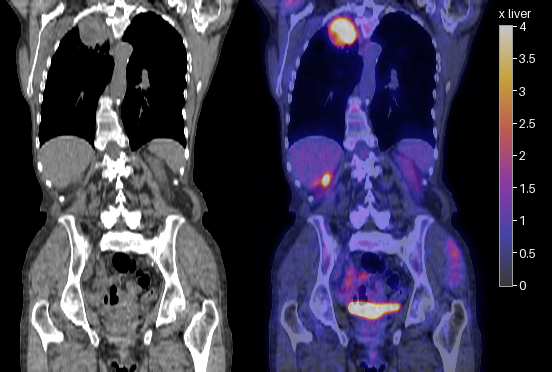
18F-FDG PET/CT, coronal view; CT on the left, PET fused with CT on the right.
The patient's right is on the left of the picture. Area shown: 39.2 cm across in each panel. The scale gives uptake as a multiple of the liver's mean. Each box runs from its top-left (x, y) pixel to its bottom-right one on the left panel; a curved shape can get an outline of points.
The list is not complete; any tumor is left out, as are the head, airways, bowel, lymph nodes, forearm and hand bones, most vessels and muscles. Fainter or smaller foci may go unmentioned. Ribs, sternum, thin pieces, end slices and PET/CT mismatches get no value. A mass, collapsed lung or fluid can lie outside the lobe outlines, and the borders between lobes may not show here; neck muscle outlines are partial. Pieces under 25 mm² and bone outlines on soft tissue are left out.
The plane lies in the middle of the trunk.
| Structure | Location | Uptake |
|---|---|---|
| urinary bladder | (129, 306) to (145, 315) | peak above 4 times the liver's mean, the top of the scale |
| left kidney | (147, 156) to (165, 180) | - |
| liver | (42, 138) to (93, 187) | here 1.1 times the whole liver's mean away from the focus |
| left lower lobe | (122, 59) to (185, 149) | mean uptake 0.3 times the liver's |
| right lower lobe | (39, 53) to (113, 146) | mean uptake 0.3 times the liver's |
| left upper lobe | (123, 13) to (186, 93) | mean uptake 0.2 times the liver's |
| right upper lobe | outline (72, 28) (75, 28) (79, 38) (75, 44) (78, 50) (86, 50) (87, 47) (88, 50) (94, 50) (95, 47) (104, 47) (105, 44) (109, 44) (108, 52) (104, 52) (103, 55) (91, 52) (92, 58) (80, 58) (79, 62) (54, 62) (53, 65) (50, 65) (64, 34) (68, 34) | mean uptake 0.3 times the liver's |
| spleen | (148, 138) to (183, 171) | mean uptake 1.0 times the liver's |
| aorta | (110, 44) to (132, 102) | mean uptake 0.8 times the liver's |
| pulmonary artery | (143, 69) to (147, 83) | - |
| left deep back muscles | (127, 172) to (151, 215) and (127, 0) to (135, 2) | mean uptake 0.5 times the liver's |
| right deep back muscles | (89, 178) to (109, 215) and (99, 0) to (112, 5) | mean uptake 0.5 times the liver's |
| left gluteus medius | (178, 225) to (215, 296) | mean uptake 0.8 times the liver's outside the focus |
| right gluteus medius | (32, 222) to (66, 299) | mean uptake 0.5 times the liver's |
| left gluteus minimus | outline (179, 269) (181, 272) (183, 272) (189, 287) (193, 291) (194, 296) (189, 296) (189, 294) (184, 290) (183, 284) (181, 283) | - |
| right gluteus minimus | (56, 269) to (66, 296) | - |
| left ilium and acetabulum | (155, 216) to (184, 324) | mean uptake 0.8 times the liver's |
| left inferior pubic (ischiopubic) ramus and ischium | (143, 331) to (151, 343) | - |
| right ilium, acetabulum and ischium | outline (60, 216) (72, 216) (78, 237) (82, 238) (85, 244) (84, 265) (79, 275) (79, 293) (82, 297) (82, 305) (89, 330) (95, 331) (98, 338) (97, 346) (91, 343) (88, 331) (81, 324) (75, 324) (74, 321) (67, 318) (61, 305) (61, 297) (69, 277) (71, 247) (67, 228) (59, 221) | mean uptake 0.8 times the liver's |
| sacrum | (100, 231) to (156, 258) | mean uptake 0.9 times the liver's |
| left clavicle | (169, 0) to (180, 5) | - |
| left femur | (184, 300) to (218, 371) and (176, 303) to (185, 312) | mean uptake 0.3 times the liver's |
| right femur | (31, 300) to (62, 349) | mean uptake 0.3 times the liver's |
| left humerus | (195, 0) to (220, 24) | mean uptake 0.3 times the liver's |
| left scapula | (192, 9) to (207, 33) and (177, 3) to (186, 15) and (197, 81) to (200, 90) | mean uptake 0.7 times the liver's |
| right scapula | outline (59, 3) (62, 3) (63, 12) (60, 12) (59, 15) (55, 15) (54, 18) (51, 18) (50, 21) (48, 21) (47, 24) (44, 25) (43, 30) (40, 34) (38, 49) (36, 53) (36, 62) (33, 69) (33, 77) (31, 81) (32, 93) (29, 96) (27, 88) (39, 40) (39, 31) (42, 27) (42, 16) (43, 13) (53, 13) (54, 9) (57, 8) | mean uptake 0.8 times the liver's |
| vertebrae (parts of 11 levels) | (114, 0) to (125, 5) and (98, 3) to (136, 24) and (112, 22) to (125, 33) and (97, 106) to (115, 118) and (97, 116) to (120, 137) and (97, 134) to (123, 149) and (97, 153) to (131, 180) and (127, 166) to (132, 174) and (102, 169) to (107, 177) and (116, 178) to (122, 187) and (116, 191) to (124, 202) and (104, 203) to (136, 218) and (101, 213) to (115, 224) and (126, 213) to (140, 224) | mean uptake 1.0 times the liver's |
| right ribs | outline (93, 6) (95, 6) (97, 12) (90, 12) (89, 15) (84, 15) (83, 18) (79, 19) (79, 21) (75, 21) (77, 16) (80, 15) (80, 13) (84, 13) (85, 9) (92, 9) and (106, 19) to (109, 27) and (55, 41) to (58, 49) and (47, 59) to (49, 68) and (43, 72) to (46, 80) and (40, 81) to (44, 90) and (39, 94) to (42, 102) and (37, 116) to (40, 124) and (36, 138) to (38, 146) and (38, 163) to (41, 171) and (46, 181) to (49, 187) and (60, 197) to (63, 202) | - |
| left ribs | (136, 6) to (145, 12) and (163, 16) to (172, 24) and (183, 41) to (186, 46) and (187, 53) to (190, 62) and (187, 66) to (191, 71) and (186, 75) to (188, 83) and (184, 91) to (186, 99) and (182, 109) to (185, 118) and (184, 128) to (187, 137) and (125, 138) to (128, 143) and (185, 147) to (188, 158) and (181, 169) to (183, 174) and (174, 181) to (177, 183) | - |
On PET there is increased uptake at (99, 300) to (151, 318), in or next to the urinary bladder (peak above 4 times the liver's mean, the top of the scale).
There is a focus of increased uptake in the chest, right of the midline, next to the right upper lobe and a right rib (peak above 4 times the liver's mean, the top of the scale), at (78, 16) to (109, 46). Focal uptake over the liver, at (66, 172) to (82, 187): peak above 4 times the liver's mean, the top of the scale. There is a focus of increased uptake in the left gluteus medius (peak uptake 2.1 times the liver's mean), at (205, 250) to (207, 255). A focus of increased uptake lies at the level of the lower neck, 12 cm right of the midline, at (38, 0) to (48, 2); peak uptake 1.6 times the liver's mean.
Further areas of uptake in the abdomen or pelvis: (112, 272) to (116, 277); peak uptake 2.1 times the liver's mean.